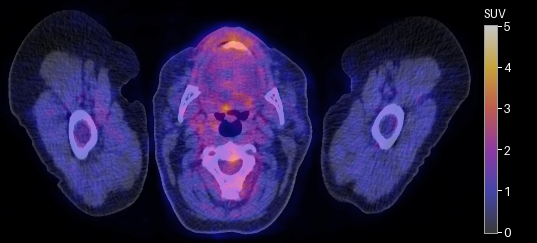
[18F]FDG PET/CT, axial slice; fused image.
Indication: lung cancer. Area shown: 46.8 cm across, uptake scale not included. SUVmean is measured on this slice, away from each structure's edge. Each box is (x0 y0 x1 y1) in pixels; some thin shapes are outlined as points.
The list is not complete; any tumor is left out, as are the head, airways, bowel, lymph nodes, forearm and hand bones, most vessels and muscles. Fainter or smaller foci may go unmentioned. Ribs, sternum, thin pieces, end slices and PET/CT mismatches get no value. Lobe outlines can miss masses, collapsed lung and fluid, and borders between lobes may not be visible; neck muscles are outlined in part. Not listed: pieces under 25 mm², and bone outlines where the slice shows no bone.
Level of the upper cervical spine.
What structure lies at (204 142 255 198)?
Cervical vertebra, SUVmean 1.9.
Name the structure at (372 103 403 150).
Left humerus, SUVmean 1.1.
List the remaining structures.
Right humerus: (69 109 96 159); SUVmean 1.3